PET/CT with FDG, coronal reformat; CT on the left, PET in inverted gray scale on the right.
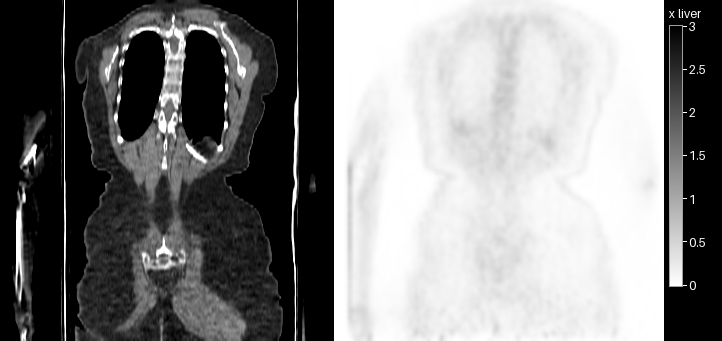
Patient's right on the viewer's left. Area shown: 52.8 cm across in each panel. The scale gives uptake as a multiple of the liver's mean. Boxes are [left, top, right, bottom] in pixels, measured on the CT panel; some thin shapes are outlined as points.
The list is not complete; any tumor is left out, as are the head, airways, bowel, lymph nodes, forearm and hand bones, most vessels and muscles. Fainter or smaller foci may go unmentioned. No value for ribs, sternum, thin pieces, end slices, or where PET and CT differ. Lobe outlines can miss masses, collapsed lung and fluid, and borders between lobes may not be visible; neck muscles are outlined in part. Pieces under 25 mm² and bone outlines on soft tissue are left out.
The plane lies in the back part of the trunk.
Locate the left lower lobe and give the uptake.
At [182, 31, 223, 140]; mean uptake 0.2 times the liver's.
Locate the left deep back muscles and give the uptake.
At [169, 138, 198, 193] and [167, 219, 183, 249] and [176, 19, 188, 27]; mean uptake 0.3 times the liver's.
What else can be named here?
Sacrum: [142, 238, 174, 268] and [176, 250, 185, 262]
Vertebrae (parts of 11 levels): [172, 16, 174, 21] and [170, 25, 176, 30] and [174, 28, 186, 40] and [161, 31, 172, 37] and [166, 44, 173, 55] and [175, 44, 183, 58] and [166, 56, 182, 71] and [164, 72, 182, 83] and [161, 81, 180, 96] and [161, 97, 178, 108] and [158, 109, 165, 130] and [167, 113, 176, 130] and [173, 131, 175, 137] and [164, 138, 166, 149] and [162, 156, 166, 168]; mean uptake 0.6 times the liver's
Right humerus: [28, 147, 35, 155]
Right lower lobe: [120, 34, 163, 137]; mean uptake 0.2 times the liver's
Right upper lobe: [131, 31, 154, 46]
Right scapula: [106, 50, 117, 80]
Left gluteus maximus: [173, 244, 242, 340]; mean uptake 0.2 times the liver's
Right ribs: outline 150,25 152,25 153,28 160,28 158,33 157,30 140,30 139,33 134,33 133,37 130,37 132,31 135,31 136,28 149,28 and [164, 41, 166, 49] and [122, 44, 127, 52] and [120, 59, 123, 68] and [118, 78, 121, 87] and [117, 94, 119, 105] and [114, 113, 116, 121] and [154, 113, 157, 118] and [117, 135, 121, 143]
Right gluteus maximus: [128, 244, 153, 324]; mean uptake 0.2 times the liver's
Right deep back muscles: [127, 131, 161, 190] and [144, 228, 160, 252] and [158, 19, 170, 30]; mean uptake 0.4 times the liver's
Left scapula: outline 216,22 223,22 223,33 226,34 226,37 229,38 233,44 235,52 237,53 239,65 244,69 243,77 238,74 238,63 235,53 230,44 227,43 223,37 221,28 216,27
Left ribs: [188, 25, 217, 37] and [182, 41, 185, 52] and [221, 47, 225, 55] and [224, 66, 227, 74] and [225, 84, 227, 93] and [224, 100, 226, 108] and [178, 116, 181, 121] and [224, 122, 227, 127] and [218, 144, 222, 149] and outline 187,144 189,144 189,146 192,147 192,149 195,150 196,153 199,153 200,156 203,156 205,162 200,162 199,159 196,159 196,156 192,155 192,153 189,152